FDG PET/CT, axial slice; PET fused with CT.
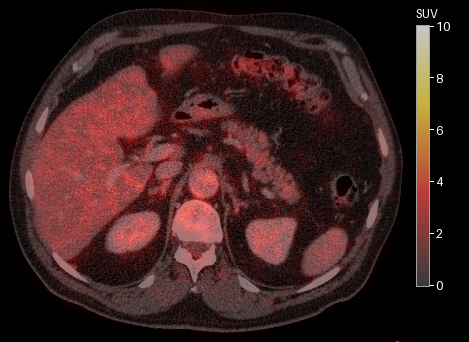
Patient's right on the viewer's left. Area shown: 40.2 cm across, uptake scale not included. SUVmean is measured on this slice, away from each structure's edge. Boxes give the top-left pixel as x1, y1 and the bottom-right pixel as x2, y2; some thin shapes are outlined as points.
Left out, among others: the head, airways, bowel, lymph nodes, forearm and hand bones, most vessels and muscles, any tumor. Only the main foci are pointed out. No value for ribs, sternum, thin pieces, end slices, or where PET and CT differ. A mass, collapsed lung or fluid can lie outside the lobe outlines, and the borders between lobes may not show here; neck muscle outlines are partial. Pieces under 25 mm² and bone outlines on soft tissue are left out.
Abdominal level.
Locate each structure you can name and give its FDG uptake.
Anatomy and uptake:
- Left adrenal gland: x1=233 y1=196 x2=247 y2=212
- Right adrenal gland: x1=148 y1=179 x2=170 y2=194
- Left kidney: x1=245 y1=216 x2=297 y2=263; SUVmean 2.2, similar to the liver
- Right kidney: x1=105 y1=212 x2=160 y2=252; SUVmean 2.6, similar to the liver
- Liver: x1=31 y1=65 x2=158 y2=258 and x1=159 y1=44 x2=195 y2=74 and x1=171 y1=147 x2=183 y2=158; SUVmean 2.4
- Pancreas: outline 228,119 252,126 267,136 267,151 273,163 292,176 290,180 294,181 300,193 298,200 290,203 273,191 270,181 254,177 247,150 239,148 234,140 236,136 222,126 222,122; SUVmean 1.8, below the liver
- Spleen: x1=302 y1=229 x2=347 y2=275; SUVmean 1.8, below the liver
- Stomach: x1=181 y1=93 x2=233 y2=118; SUVmean 1.4, below the liver
- Aorta: x1=188 y1=169 x2=218 y2=197; SUVmean 2.8, above the liver
- Inferior vena cava: x1=156 y1=159 x2=181 y2=178; SUVmean 1.8, below the liver
- Portal and splenic vein: x1=139 y1=144 x2=173 y2=161 and x1=108 y1=164 x2=126 y2=183 and x1=262 y1=187 x2=273 y2=198; SUVmean 1.7, below the liver
- Left deep back muscles: x1=201 y1=267 x2=266 y2=314; SUVmean 0.8
- Right deep back muscles: x1=116 y1=267 x2=187 y2=311; SUVmean 0.8
- Vertebrae (parts of two levels): x1=172 y1=200 x2=222 y2=242 and x1=203 y1=246 x2=214 y2=259 and x1=176 y1=247 x2=188 y2=256 and outline 176,257 187,257 194,261 208,258 214,262 211,265 202,266 196,274 194,282 188,266 179,262; SUVmean 2.9
- Right ribs: x1=36 y1=107 x2=47 y2=131 and x1=25 y1=170 x2=32 y2=197 and x1=53 y1=253 x2=86 y2=280 and x1=139 y1=275 x2=154 y2=286
- Left ribs: x1=361 y1=93 x2=367 y2=100 and x1=378 y1=129 x2=386 y2=154 and x1=368 y1=199 x2=377 y2=226 and x1=299 y1=267 x2=340 y2=291 and x1=237 y1=276 x2=258 y2=291